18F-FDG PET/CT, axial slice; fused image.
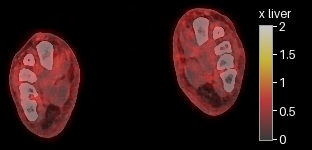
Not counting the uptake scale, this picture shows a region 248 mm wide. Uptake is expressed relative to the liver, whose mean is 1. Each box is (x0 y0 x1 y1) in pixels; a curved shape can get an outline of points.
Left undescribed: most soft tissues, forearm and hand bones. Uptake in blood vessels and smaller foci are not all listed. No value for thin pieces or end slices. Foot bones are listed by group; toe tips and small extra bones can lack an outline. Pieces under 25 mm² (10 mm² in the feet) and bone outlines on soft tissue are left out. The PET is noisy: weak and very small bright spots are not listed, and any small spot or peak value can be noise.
Ankle or foot level.
Left metatarsal bones, (193 16 236 92), mean uptake 0.2 times the liver's. Right metatarsal bones, (18 41 53 120), mean uptake 0.3 times the liver's.